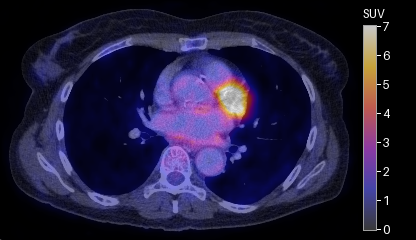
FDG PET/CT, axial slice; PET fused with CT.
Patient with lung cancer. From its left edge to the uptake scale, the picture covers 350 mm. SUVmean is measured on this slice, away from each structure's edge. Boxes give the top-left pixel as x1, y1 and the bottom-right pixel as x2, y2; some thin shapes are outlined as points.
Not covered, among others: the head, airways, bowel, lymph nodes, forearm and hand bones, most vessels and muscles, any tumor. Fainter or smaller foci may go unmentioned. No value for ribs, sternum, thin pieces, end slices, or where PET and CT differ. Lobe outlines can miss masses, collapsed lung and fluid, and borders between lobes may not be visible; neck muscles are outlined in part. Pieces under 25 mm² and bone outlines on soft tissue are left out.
The slice passes through the chest.
| Structure | Location | Uptake |
|---|---|---|
| lower lobe of the left lung | x1=205 y1=145 x2=296 y2=202 | mean SUV 0.7 |
| lower lobe of the right lung | x1=65 y1=103 x2=167 y2=194 | mean SUV 0.5 |
| middle lobe of the right lung | x1=68 y1=51 x2=168 y2=127 | mean SUV 0.5 |
| upper lobe of the left lung | x1=209 y1=46 x2=310 y2=159 | mean SUV 0.5 |
| upper lobe of the right lung | x1=119 y1=46 x2=175 y2=60 | - |
| left atrium | x1=163 y1=106 x2=230 y2=140 | mean SUV 1.9 |
| right atrium | x1=152 y1=66 x2=173 y2=104 | mean SUV 1.4 |
| right ventricle | x1=194 y1=58 x2=233 y2=87 | mean SUV 1.5 |
| aorta | x1=172 y1=74 x2=210 y2=102 and x1=196 y1=148 x2=222 y2=176 | mean SUV 1.6 |
| left paraspinal muscles | x1=180 y1=195 x2=215 y2=214 | mean SUV 0.7 |
| right paraspinal muscles | x1=134 y1=192 x2=170 y2=213 | mean SUV 0.8 |
| left scapula | x1=298 y1=162 x2=323 y2=187 | - |
| right scapula | x1=37 y1=153 x2=72 y2=190 | - |
| sternum | x1=178 y1=38 x2=207 y2=50 | - |
| vertebrae (parts of two levels) | outline 172,146 178,146 187,154 190,163 188,181 205,192 204,199 190,191 157,190 147,197 143,194 146,186 159,181 163,152 and x1=172 y1=200 x2=176 y2=211 | mean SUV 2.0 |
| right ribs | x1=92 y1=38 x2=130 y2=60 and x1=62 y1=83 x2=71 y2=102 and x1=57 y1=121 x2=62 y2=140 and x1=60 y1=152 x2=71 y2=174 and x1=89 y1=194 x2=118 y2=205 | - |
| left ribs | x1=252 y1=40 x2=273 y2=53 and x1=302 y1=75 x2=315 y2=102 and x1=306 y1=128 x2=315 y2=150 and x1=283 y1=166 x2=299 y2=190 and x1=213 y1=199 x2=253 y2=211 | - |